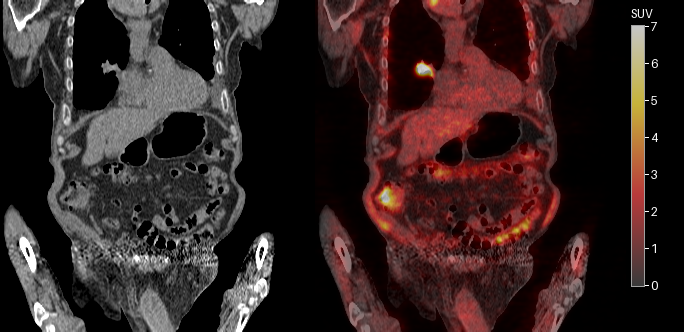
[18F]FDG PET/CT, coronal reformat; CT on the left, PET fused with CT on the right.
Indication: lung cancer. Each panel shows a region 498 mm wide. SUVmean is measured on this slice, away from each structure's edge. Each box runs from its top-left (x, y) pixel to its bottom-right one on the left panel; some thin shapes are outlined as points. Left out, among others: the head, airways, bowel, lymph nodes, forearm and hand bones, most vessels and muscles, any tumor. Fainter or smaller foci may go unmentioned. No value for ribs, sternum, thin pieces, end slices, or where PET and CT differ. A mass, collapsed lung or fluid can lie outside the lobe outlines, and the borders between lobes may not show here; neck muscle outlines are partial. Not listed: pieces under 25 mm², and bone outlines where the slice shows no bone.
The plane lies in the front part of the trunk.
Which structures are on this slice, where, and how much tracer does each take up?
Liver (82, 109) to (164, 164): mean SUV 2.0. Middle lobe of the right lung (73, 62) to (116, 108) and (114, 64) to (123, 67): mean SUV 0.4, well below the liver. Upper lobe of the left lung (160, 0) to (214, 78): mean SUV 0.5, well below the liver. Upper lobe of the right lung, (73, 0) to (128, 63), mean SUV 0.4, well below the liver. The stomach with its contents is at (118, 113) to (206, 164), mean SUV 0.2, well below the liver. Left lobe of the thyroid: (151, 0) to (158, 10). The right lobe of the thyroid is at (140, 0) to (145, 8). Heart muscle (171, 69) to (207, 104): mean SUV 1.5, below the liver. Right atrium, (117, 66) to (143, 97), mean SUV 1.2, below the liver. Left ventricle (182, 77) to (203, 98): mean SUV 1.5, below the liver. Right ventricle (133, 56) to (194, 108): mean SUV 1.7, similar to the liver. Aorta, (129, 21) to (150, 61), mean SUV 1.3, below the liver. Pulmonary artery (149, 45) to (170, 57): mean SUV 1.5, below the liver. Right pubic bone near the pubic tubercle: (134, 255) to (139, 260). Left humerus at (244, 0) to (262, 5). Right humerus, (8, 0) to (40, 31), mean SUV 0.6. The right ribs are at (74, 0) to (83, 5) and (68, 17) to (73, 23) and (68, 38) to (72, 44) and (66, 58) to (71, 67) and (66, 79) to (71, 89) and (63, 105) to (69, 119). Left ribs at (207, 4) to (213, 10) and (212, 21) to (217, 29) and (214, 39) to (219, 50) and (216, 62) to (220, 72) and (221, 90) to (227, 110).
There is a focus of increased uptake in the right lung field, in or next to the middle lobe of the right lung (peak above the display maximum of SUV 7), at (99, 62) to (117, 76). There is a focus of increased uptake in the chest, right of the midline (SUV up to 5.6 here), at (113, 0) to (123, 7). There is a focus of increased uptake in the chest, left of the midline, next to the upper lobe of the left lung and a left rib (SUV up to 3.3 here), at (213, 32) to (217, 37).
There is increased uptake outside the named organs at (63, 188) to (78, 205), (207, 221) to (212, 228), (182, 236) to (185, 243), (66, 223) to (71, 228), (198, 229) to (204, 232) and (188, 234) to (192, 235) (highest among them: peak above the display maximum of SUV 7).